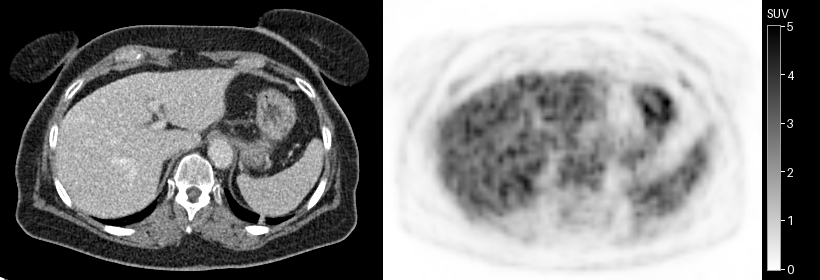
PET/CT with FDG, axial slice; CT on the left, PET in inverted gray scale on the right.
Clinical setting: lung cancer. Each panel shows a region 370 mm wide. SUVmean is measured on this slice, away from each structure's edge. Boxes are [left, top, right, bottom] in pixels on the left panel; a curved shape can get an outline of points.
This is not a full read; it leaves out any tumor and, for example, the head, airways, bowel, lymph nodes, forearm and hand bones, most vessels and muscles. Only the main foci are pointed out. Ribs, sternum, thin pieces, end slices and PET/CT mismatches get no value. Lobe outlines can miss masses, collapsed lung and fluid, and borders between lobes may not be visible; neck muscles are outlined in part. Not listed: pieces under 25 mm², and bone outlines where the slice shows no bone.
Lower chest and upper abdomen.
Liver, [56, 68, 235, 218], mean SUV 2.9. Lower lobe of the left lung at outline 225,189 239,206 257,214 257,221 245,221 239,218 233,212 229,199 225,195 and [265, 217, 285, 224]. Lower lobe of the right lung at outline 155,202 151,212 138,221 123,225 107,224 107,220 121,219 140,213. Spleen [236, 139, 321, 216]: mean SUV 2.7. The stomach with its contents is at [236, 89, 295, 167], mean SUV 3.4; within 1 cm of its outline or inside it: peak above the display maximum of SUV 5. The aorta is at [209, 140, 232, 168], mean SUV 2.2. IVC: [161, 142, 181, 156]. Portal or splenic vein at [149, 100, 168, 128]. Left paraspinal muscles [195, 208, 244, 245]: mean SUV 1.0. Right paraspinal muscles, [139, 206, 184, 245], mean SUV 1.0. The vertebrae (parts of two levels) are at [175, 154, 212, 201] and [176, 199, 208, 218], mean SUV 3.0. Right ribs: [65, 81, 81, 99] and [50, 125, 57, 147] and [56, 180, 71, 207] and [168, 181, 174, 195] and [105, 226, 134, 235]. Left ribs at [296, 79, 314, 96] and [322, 126, 329, 148] and [306, 180, 325, 209] and [212, 186, 219, 197] and [245, 226, 268, 233].